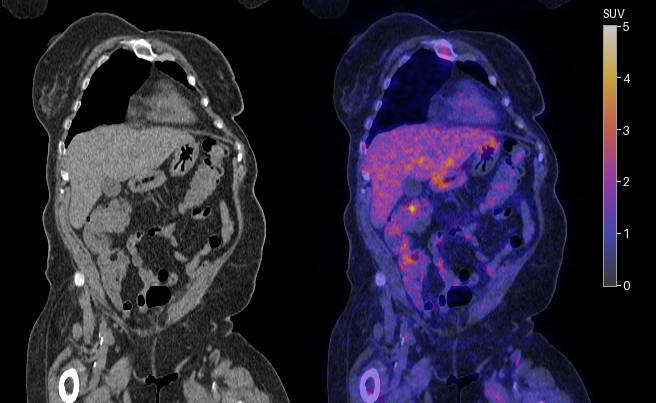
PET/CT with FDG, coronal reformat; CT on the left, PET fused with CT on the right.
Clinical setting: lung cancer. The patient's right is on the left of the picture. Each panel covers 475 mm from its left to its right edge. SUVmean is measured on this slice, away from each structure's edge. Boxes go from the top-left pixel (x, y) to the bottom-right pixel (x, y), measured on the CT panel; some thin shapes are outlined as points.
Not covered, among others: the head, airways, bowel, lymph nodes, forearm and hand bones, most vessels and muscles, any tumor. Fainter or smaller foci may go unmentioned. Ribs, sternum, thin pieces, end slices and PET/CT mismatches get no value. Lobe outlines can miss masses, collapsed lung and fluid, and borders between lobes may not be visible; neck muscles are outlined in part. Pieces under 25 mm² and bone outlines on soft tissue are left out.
The plane lies in the front part of the trunk.
Outlined structures:
Gallbladder: (101, 176) to (120, 196); mean SUV 0.7
Liver: (65, 126) to (193, 228); mean SUV 2.0
Lower lobe of the right lung: (65, 133) to (73, 145)
Middle lobe of the right lung: (70, 88) to (136, 134); mean SUV 0.4
Upper lobe of the left lung: (156, 62) to (187, 85)
Upper lobe of the right lung: (84, 51) to (148, 93); mean SUV 0.5
Stomach with its contents: (169, 142) to (198, 175) and (129, 169) to (165, 190); mean SUV 1.7
Right ventricle: (145, 82) to (193, 123); mean SUV 1.3
Right femoral artery: (98, 321) to (105, 342)
Right femoral vein: (105, 328) to (111, 342)
Right iliopsoas muscle: (82, 294) to (95, 342); mean SUV 0.8
Right iliac bone: (74, 272) to (83, 286)
Left femur: (238, 401) to (242, 402)
Right femur: (59, 367) to (78, 402); mean SUV 1.4
Sternum: (132, 39) to (153, 59)
Right ribs: (98, 56) to (105, 65) and (82, 79) to (89, 89) and (75, 101) to (80, 110) and (65, 122) to (70, 128) and (59, 142) to (64, 153) and (61, 171) to (67, 179)